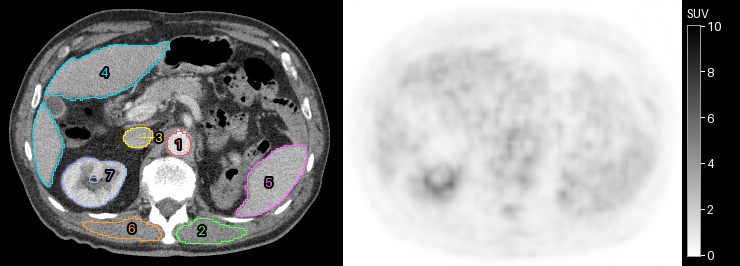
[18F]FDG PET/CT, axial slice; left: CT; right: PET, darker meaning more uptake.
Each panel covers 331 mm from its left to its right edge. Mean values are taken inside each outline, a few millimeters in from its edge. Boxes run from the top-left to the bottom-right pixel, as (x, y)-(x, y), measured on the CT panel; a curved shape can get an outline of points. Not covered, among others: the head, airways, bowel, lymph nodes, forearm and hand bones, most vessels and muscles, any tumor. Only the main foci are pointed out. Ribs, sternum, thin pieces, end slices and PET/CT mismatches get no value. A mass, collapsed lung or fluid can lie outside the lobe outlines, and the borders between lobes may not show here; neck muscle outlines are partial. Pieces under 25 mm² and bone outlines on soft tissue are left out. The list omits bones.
The slice passes through the abdomen.
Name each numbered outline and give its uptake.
1: aorta, SUVmean 2.0
2: left deep back muscles, SUVmean 0.8
3: inferior vena cava, SUVmean 1.5
4: liver, SUVmean 1.9
5: spleen, SUVmean 2.0
6: right deep back muscles, SUVmean 0.8
7: right kidney, SUVmean 2.8
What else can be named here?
Gallbladder: (43, 96)-(67, 118); SUVmean 1.1
Pancreas: (139, 76)-(206, 106); SUVmean 1.7
Stomach: (159, 34)-(236, 72); SUVmean 0.5
Portal and splenic vein: (125, 104)-(156, 121) and (179, 95)-(201, 120) and (233, 155)-(238, 160); SUVmean 1.8
On PET there is increased uptake at (81, 176)-(110, 194), in or next to the right kidney (peak SUV 5.6 in this picture).